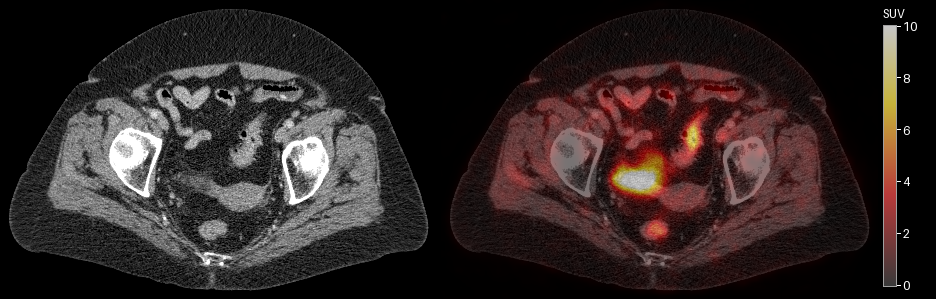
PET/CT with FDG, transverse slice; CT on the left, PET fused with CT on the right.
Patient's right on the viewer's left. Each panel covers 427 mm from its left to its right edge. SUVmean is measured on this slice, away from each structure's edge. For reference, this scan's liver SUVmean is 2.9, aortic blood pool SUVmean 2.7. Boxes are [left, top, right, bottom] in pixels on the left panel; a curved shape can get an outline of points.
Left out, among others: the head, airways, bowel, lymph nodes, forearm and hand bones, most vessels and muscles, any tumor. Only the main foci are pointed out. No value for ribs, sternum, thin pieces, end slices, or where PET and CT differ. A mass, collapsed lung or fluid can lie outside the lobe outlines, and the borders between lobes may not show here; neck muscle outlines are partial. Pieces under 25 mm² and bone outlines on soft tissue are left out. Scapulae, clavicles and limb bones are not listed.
The slice passes through the pelvis.
Left iliac or femoral artery: [284, 119, 292, 128]. The right iliac or femoral artery is at [149, 109, 159, 117]. The left iliac or femoral vein is at [273, 127, 286, 141]. The right iliac or femoral vein is at [158, 116, 168, 129]. Left gluteus maximus, outline 375,192 379,212 368,222 330,232 271,262 250,260 256,250 272,239, mean SUV 0.8. Right gluteus maximus outline 59,179 148,219 180,244 182,254 175,257 106,218 56,205 53,189: mean SUV 0.9. Left gluteus medius [320, 139, 376, 206]: mean SUV 1.1. Right gluteus medius, [59, 127, 89, 185], mean SUV 1.5. Left gluteus minimus [318, 136, 351, 195]: mean SUV 1.1. Right gluteus minimus [87, 133, 117, 181]: mean SUV 1.5. Left iliopsoas muscle [289, 110, 337, 138]: mean SUV 1.3. Right iliopsoas muscle, [110, 102, 157, 132], mean SUV 1.4. Left pelvic bone [283, 136, 328, 203]: mean SUV 0.9. Right pelvic bone [110, 127, 162, 197]: mean SUV 0.5. The coccyx or lowest sacrum is at [200, 252, 231, 265].
There is also increased uptake at [170, 154, 223, 195], [244, 122, 258, 150] and [211, 224, 220, 233] (brightest of these: peak above the display maximum of SUV 10).